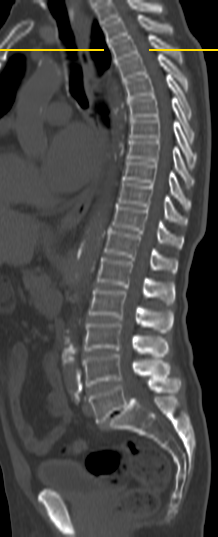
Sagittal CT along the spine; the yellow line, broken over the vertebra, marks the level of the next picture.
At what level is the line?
Level: T3.
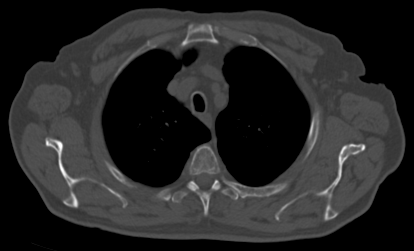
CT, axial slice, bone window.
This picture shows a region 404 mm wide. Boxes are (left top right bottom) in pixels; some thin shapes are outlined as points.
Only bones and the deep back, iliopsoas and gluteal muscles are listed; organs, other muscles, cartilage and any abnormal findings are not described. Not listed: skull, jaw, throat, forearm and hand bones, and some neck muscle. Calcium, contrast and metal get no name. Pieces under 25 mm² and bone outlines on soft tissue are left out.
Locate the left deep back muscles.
At (211 195 240 215).
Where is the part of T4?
At (223 188 237 198) and (172 192 185 201) and (187 181 197 187) and (212 181 219 189).
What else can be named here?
Sternum: (181 25 217 46)
Right scapula: outline 47,137 62,142 62,163 70,175 101,182 120,194 127,203 123,205 106,188 85,179 73,188 77,207 67,205 63,200 68,196 69,188 59,171 56,151 45,143
Right 2nd rib: (115 41 154 77)
Left 2nd rib: (250 38 285 66)
Right 4th rib: (158 192 170 199)
Right deep back muscles: (172 195 200 215)
Left 4th rib: outline 221,176 227,181 245,187 280,184 285,186 273,194 241,196 225,183
Left scapula: outline 349,143 363,143 365,148 350,155 342,165 340,180 330,199 336,215 325,220 325,198 308,192 288,205 277,218 280,209 291,200 308,190 323,190 333,181 339,152
Left 3rd rib: (303 113 317 160)
Right 3rd rib: (106 162 133 186)
T3 vertebra: (189 144 219 174) and (191 188 211 214)